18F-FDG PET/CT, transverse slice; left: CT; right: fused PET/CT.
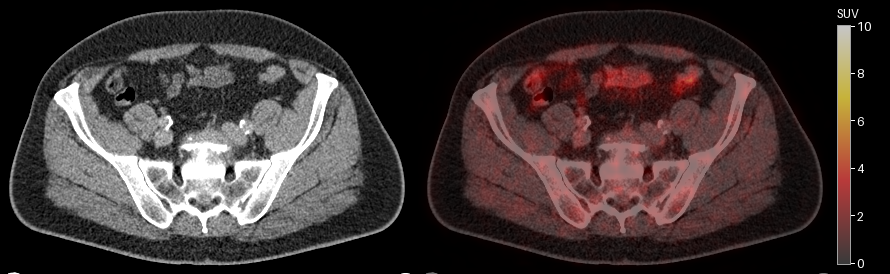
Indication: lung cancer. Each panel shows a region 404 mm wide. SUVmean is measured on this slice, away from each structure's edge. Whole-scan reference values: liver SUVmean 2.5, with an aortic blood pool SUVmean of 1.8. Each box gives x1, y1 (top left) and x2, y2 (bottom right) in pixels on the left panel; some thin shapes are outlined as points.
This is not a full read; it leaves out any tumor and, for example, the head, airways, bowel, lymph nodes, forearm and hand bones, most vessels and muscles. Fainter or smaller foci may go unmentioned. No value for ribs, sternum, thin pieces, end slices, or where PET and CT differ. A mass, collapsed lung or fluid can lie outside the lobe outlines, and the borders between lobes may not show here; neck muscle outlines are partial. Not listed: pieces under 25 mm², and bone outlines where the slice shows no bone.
Pelvic level.
Structures:
Left iliac artery: x1=239 y1=120 x2=252 y2=133
Right iliac artery: x1=158 y1=115 x2=171 y2=128
Left iliac vein: x1=223 y1=123 x2=248 y2=146; SUVmean 1.2, below the liver
Right iliac vein: x1=153 y1=129 x2=171 y2=145; SUVmean 1.7, below the liver
Left deep back muscles: x1=210 y1=215 x2=235 y2=234; SUVmean 0.8
Right deep back muscles: x1=175 y1=214 x2=198 y2=234; SUVmean 1.0
Left gluteus maximus: x1=255 y1=180 x2=354 y2=237; SUVmean 0.9
Right gluteus maximus: outline 50,178 57,178 123,209 142,221 148,233 132,234 69,210 50,197 46,186; SUVmean 1.1
Left gluteus medius: outline 343,100 348,100 354,111 357,129 354,159 342,170 318,180 300,193 279,200 279,191 290,174 332,133; SUVmean 0.9
Right gluteus medius: x1=42 y1=124 x2=129 y2=202; SUVmean 1.0
Left gluteus minimus: outline 333,92 339,100 331,128 317,145 310,146 320,131 327,101; SUVmean 1.0
Right gluteus minimus: x1=59 y1=112 x2=81 y2=143
Left iliopsoas: x1=252 y1=81 x2=319 y2=151; SUVmean 1.0
Right iliopsoas: x1=82 y1=100 x2=157 y2=153; SUVmean 1.0
Left ilium: outline 319,73 335,77 338,84 325,103 321,127 315,139 296,157 264,215 256,221 240,224 239,216 268,172 271,157 292,148 305,135 316,104; SUVmean 1.5
Right ilium: outline 75,82 78,83 78,102 90,133 111,153 137,159 144,184 170,214 166,227 157,227 141,215 118,169 76,133 70,117 55,99 59,90; SUVmean 1.5
Sacrum: outline 196,143 226,146 226,150 221,152 207,147 204,159 208,165 224,166 224,181 227,183 236,179 237,163 266,162 269,165 255,190 239,203 238,215 234,216 224,208 216,215 208,216 206,232 202,230 200,220 189,211 179,210 173,215 170,203 153,191 139,167 141,162 167,163 170,179 180,188 184,184 182,168 195,162 199,153 198,148 188,150 185,146; SUVmean 1.4